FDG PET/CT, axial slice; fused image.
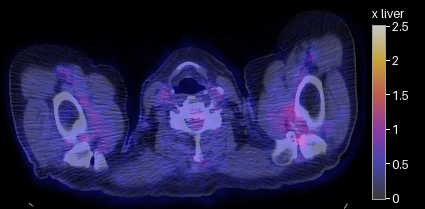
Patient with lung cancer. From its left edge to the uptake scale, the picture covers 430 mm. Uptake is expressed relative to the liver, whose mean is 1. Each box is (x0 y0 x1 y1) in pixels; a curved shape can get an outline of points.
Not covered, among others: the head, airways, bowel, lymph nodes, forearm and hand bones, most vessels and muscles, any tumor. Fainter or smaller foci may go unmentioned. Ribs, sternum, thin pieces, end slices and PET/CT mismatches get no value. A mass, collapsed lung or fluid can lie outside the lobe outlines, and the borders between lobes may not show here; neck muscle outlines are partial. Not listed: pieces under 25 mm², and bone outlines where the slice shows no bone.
Middle of the neck.
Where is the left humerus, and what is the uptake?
At (295 75 323 130); about 0.3 x liver.
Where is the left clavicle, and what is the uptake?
At (274 133 297 159); about 0.4 x liver.
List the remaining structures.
Right scapula: (66 142 92 165); about 0.4 x liver
Right humerus: (54 92 86 145); about 0.4 x liver
Left paraspinal muscles (part): (204 140 218 158)
Right paraspinal muscles (part): (169 145 184 160)
Cervical vertebrae (parts of two levels): (170 99 220 132) and (217 116 220 124) and (194 132 201 161); about 0.6 x liver
Right clavicle: (94 154 104 167)
Left scapula: (297 132 325 157); about 0.6 x liver